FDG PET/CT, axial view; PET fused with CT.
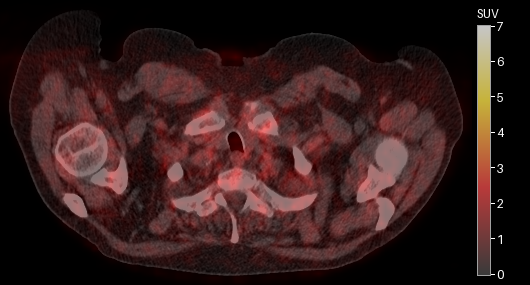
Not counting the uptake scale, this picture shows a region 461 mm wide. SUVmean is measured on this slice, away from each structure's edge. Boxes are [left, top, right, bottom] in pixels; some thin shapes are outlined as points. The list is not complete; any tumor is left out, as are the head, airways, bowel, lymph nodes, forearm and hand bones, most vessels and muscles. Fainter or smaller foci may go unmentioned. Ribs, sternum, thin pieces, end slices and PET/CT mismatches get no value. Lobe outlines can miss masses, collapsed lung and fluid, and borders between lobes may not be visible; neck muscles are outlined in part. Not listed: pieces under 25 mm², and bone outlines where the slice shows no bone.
The slice passes through the thoracic inlet.
[{"structure": "left thyroid lobe", "location": "[234, 127, 258, 151]", "uptake": "SUVmean 1.2"}, {"structure": "right thyroid lobe", "location": "[212, 128, 233, 149]"}, {"structure": "left deep back muscles", "location": "[243, 212, 278, 240]", "uptake": "SUVmean 0.7"}, {"structure": "right deep back muscles", "location": "[196, 210, 228, 236]", "uptake": "SUVmean 0.6"}, {"structure": "left clavicle", "location": "[248, 110, 279, 134]", "uptake": "SUVmean 1.5"}, {"structure": "right clavicle", "location": "[183, 111, 224, 134]", "uptake": "SUVmean 1.1"}, {"structure": "left humerus", "location": "[373, 138, 408, 176]", "uptake": "SUVmean 0.7"}, {"structure": "right humerus", "location": "[55, 122, 107, 177]", "uptake": "SUVmean 0.9"}, {"structure": "left scapula", "location": "[353, 163, 397, 229]", "uptake": "SUVmean 1.0"}, {"structure": "right scapula", "location": "[86, 157, 126, 193] and [63, 194, 86, 216]", "uptake": "SUVmean 1.1"}, {"structure": "sternum", "location": "[245, 101, 262, 116]"}, {"structure": "vertebrae (parts of two levels)", "location": "[219, 167, 255, 189] and [245, 192, 273, 216] and [216, 193, 225, 203] and [197, 200, 216, 216] and [231, 215, 238, 242]", "uptake": "SUVmean 1.6"}, {"structure": "right ribs", "location": "[168, 163, 182, 180] and outline 213,187 215,189 212,194 196,209 188,211 172,202 193,197"}, {"structure": "left ribs", "location": "[294, 149, 310, 174] and outline 258,182 276,195 291,200 316,194 302,208 280,209 260,195 256,189"}]